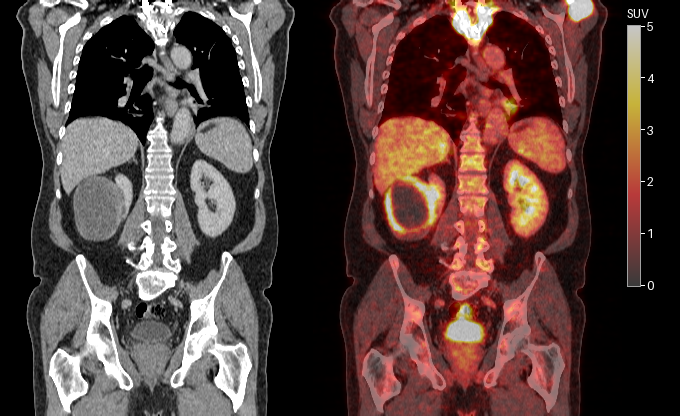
PET/CT with FDG, coronal reformat; CT on the left, PET fused with CT on the right.
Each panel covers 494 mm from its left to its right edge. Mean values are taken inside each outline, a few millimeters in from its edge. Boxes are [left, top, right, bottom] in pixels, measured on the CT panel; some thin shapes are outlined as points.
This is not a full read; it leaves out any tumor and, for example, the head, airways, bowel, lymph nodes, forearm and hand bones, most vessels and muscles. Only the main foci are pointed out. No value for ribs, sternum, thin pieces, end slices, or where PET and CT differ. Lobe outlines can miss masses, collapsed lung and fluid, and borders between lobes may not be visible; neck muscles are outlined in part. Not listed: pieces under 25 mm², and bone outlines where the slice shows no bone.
The plane lies in the back part of the trunk.
[{"structure": "right adrenal gland", "location": "[128, 156, 136, 164]"}, {"structure": "urinary bladder", "location": "[132, 322, 169, 340]", "uptake": "peak above SUV 5, the top of the scale"}, {"structure": "left kidney", "location": "[190, 159, 234, 235]", "uptake": "SUVmean 3.1"}, {"structure": "right kidney", "location": "[108, 174, 132, 233] and [75, 210, 92, 233]", "uptake": "SUVmean 3.9"}, {"structure": "liver", "location": "[60, 118, 137, 192]", "uptake": "SUVmean 2.7"}, {"structure": "left lower lobe", "location": "[195, 71, 248, 125]", "uptake": "SUVmean 0.6"}, {"structure": "right lower lobe", "location": "[68, 90, 151, 143]", "uptake": "SUVmean 0.7"}, {"structure": "left upper lobe", "location": "[174, 11, 241, 89]", "uptake": "SUVmean 0.6"}, {"structure": "right upper lobe", "location": "[73, 15, 152, 96]", "uptake": "SUVmean 0.6"}, {"structure": "spleen", "location": "[194, 118, 252, 171]", "uptake": "SUVmean 2.3"}, {"structure": "aorta", "location": "[170, 107, 191, 143] and [171, 47, 191, 68]", "uptake": "SUVmean 1.7"}, {"structure": "pulmonary artery", "location": "outline 191,71 196,73 203,90 203,95 200,93 197,87 197,82 189,78 188,73 190,73"}, {"structure": "left gluteus medius", "location": "[222, 260, 255, 338]", "uptake": "SUVmean 0.6"}, {"structure": "right gluteus medius", "location": "[44, 260, 81, 353]", "uptake": "SUVmean 0.6"}, {"structure": "left gluteus minimus", "location": "[213, 294, 232, 340]", "uptake": "SUVmean 0.7"}, {"structure": "right gluteus minimus", "location": "outline 84,300 89,302 90,318 83,340 76,346 62,348 72,340 80,325 82,311 84,310", "uptake": "SUVmean 0.7"}, {"structure": "left psoas", "location": "[174, 195, 193, 256]", "uptake": "SUVmean 0.9"}, {"structure": "left iliacus", "location": "[190, 270, 219, 297]", "uptake": "SUVmean 0.6"}, {"structure": "right psoas", "location": "[120, 189, 143, 243]", "uptake": "SUVmean 1.1"}, {"structure": "right iliacus", "location": "[89, 268, 114, 299]", "uptake": "SUVmean 0.7"}, {"structure": "left ilium, acetabulum and ischium", "location": "outline 224,251 228,253 230,259 226,273 212,300 212,319 216,333 203,341 203,349 199,357 189,365 182,380 183,383 177,387 172,387 170,383 171,373 180,368 183,359 184,345 192,318 191,302 197,298 202,298 219,280 223,269 222,255", "uptake": "SUVmean 1.2"}, {"structure": "right ilium, acetabulum and ischium", "location": "outline 77,255 83,255 85,267 88,270 90,288 111,305 108,323 114,341 114,348 116,349 117,361 132,382 130,389 121,389 116,379 112,376 107,376 103,362 98,359 96,350 90,346 87,340 92,304 76,261", "uptake": "SUVmean 1.2"}, {"structure": "sacrum", "location": "[140, 285, 173, 299] and [162, 272, 173, 274] and [172, 279, 174, 282]", "uptake": "SUVmean 1.9"}, {"structure": "right clavicle", "location": "[65, 0, 86, 8]"}, {"structure": "left femur", "location": "[198, 334, 250, 411]", "uptake": "SUVmean 0.8"}, {"structure": "right femur", "location": "[49, 349, 86, 411] and [84, 343, 95, 353]", "uptake": "SUVmean 0.8"}, {"structure": "left scapula", "location": "outline 230,7 231,7 233,11 237,11 238,13 244,13 245,11 250,11 251,13 250,15 250,18 249,19 249,23 248,24 248,27 249,28 249,36 250,37 251,48 254,54 254,57 257,62 257,66 259,69 259,74 260,75 260,96 257,102 256,102 254,98 254,96 255,95 255,77 254,76 254,73 253,72 253,67 252,66 252,58 251,57 251,52 250,51 250,43 249,42 249,34 244,24 242,23 242,22 240,20 238,20 238,19 236,18 235,16 232,16 230,12 and [252, 0, 260, 3]", "uptake": "SUVmean 1.1"}, {"structure": "right scapula", "location": "outline 77,11 79,15 78,21 66,30 62,41 58,104 56,106 51,82 54,58 57,55 60,44 59,24 65,17 72,17 and [40, 0, 58, 6]", "uptake": "SUVmean 1.0"}, {"structure": "vertebrae (parts of 12 levels)", "location": "[131, 0, 135, 3] and [142, 2, 171, 10] and [137, 7, 179, 35] and [152, 32, 166, 42] and [156, 41, 165, 46] and [150, 118, 165, 134] and [148, 137, 170, 151] and [145, 154, 172, 170] and [144, 174, 175, 192] and [145, 197, 174, 214] and [141, 219, 150, 233] and [165, 221, 171, 231] and [140, 236, 153, 261] and [161, 236, 175, 252] and [128, 242, 133, 248] and [138, 253, 149, 269] and [164, 253, 179, 273] and [131, 272, 156, 291]", "uptake": "SUVmean 2.6 away from the focus"}, {"structure": "right ribs", "location": "[139, 13, 144, 20] and [101, 17, 111, 25] and [84, 32, 91, 38] and [76, 45, 81, 51] and [73, 56, 79, 65] and [70, 71, 75, 80] and [68, 84, 73, 93] and [65, 101, 69, 113] and [59, 127, 64, 138] and [57, 152, 61, 164] and [56, 189, 59, 196]"}, {"structure": "left ribs", "location": "[176, 7, 183, 14] and [199, 11, 213, 18] and [223, 26, 229, 33] and [232, 36, 237, 44] and [236, 47, 240, 53] and [238, 60, 243, 68] and [241, 77, 247, 87] and [246, 96, 251, 106] and [249, 120, 254, 132] and [253, 148, 257, 158] and [255, 189, 257, 196]"}]
Increased uptake in or close to the urinary bladder lies at [134, 305, 167, 340]; peak above SUV 5, the top of the scale. On PET there is increased uptake at [196, 171, 216, 186], [211, 206, 221, 214] and [217, 186, 224, 192], in or next to the left kidney (highest among them: peak above SUV 5, the top of the scale). On PET there is increased uptake at [72, 193, 88, 229] and [101, 182, 125, 222], in or next to the right kidney (highest among them: peak above SUV 5, the top of the scale).
Focal uptake at the level of the lower neck, 18 cm left of the midline, at [253, 0, 279, 20]: peak above SUV 5, the top of the scale. An area of increased uptake lies at the edge of the spine, covering [139, 2, 183, 40]; peak above SUV 5, the top of the scale. Focal uptake in the chest, left of the midline, next to the left lower lobe, at [192, 101, 202, 111]: peak SUV 4.2 in this picture. There is a focus of increased uptake in the lower neck, right of the midline, next to the spine (peak SUV 3.7 in this picture), at [139, 2, 141, 6]. At the edge of a vertebra, degenerative change or muscle can take up FDG; infection, inflammation or a tumor can look the same.
There is also increased uptake at [93, 176, 101, 181] (peak SUV 4.5 in this picture).